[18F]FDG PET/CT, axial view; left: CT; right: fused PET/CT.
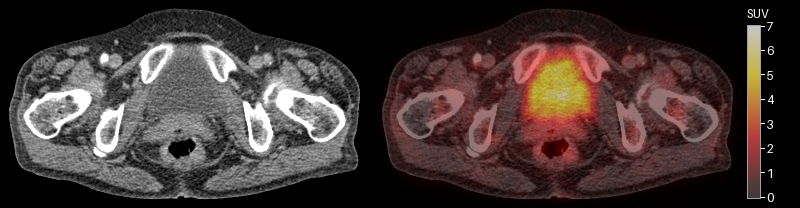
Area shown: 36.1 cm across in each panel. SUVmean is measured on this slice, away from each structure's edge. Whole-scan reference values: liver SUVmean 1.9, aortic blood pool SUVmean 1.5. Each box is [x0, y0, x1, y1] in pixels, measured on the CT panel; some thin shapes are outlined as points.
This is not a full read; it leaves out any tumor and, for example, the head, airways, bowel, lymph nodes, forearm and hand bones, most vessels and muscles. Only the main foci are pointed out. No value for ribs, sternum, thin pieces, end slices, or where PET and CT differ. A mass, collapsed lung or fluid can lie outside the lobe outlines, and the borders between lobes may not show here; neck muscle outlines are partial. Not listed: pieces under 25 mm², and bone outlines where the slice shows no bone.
Pelvic level.
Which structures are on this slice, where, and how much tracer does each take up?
Urinary bladder [147, 44, 224, 118]: peak SUV 6.5 in this picture. The left femoral artery is at [264, 53, 272, 63]. Right femoral artery: [101, 53, 107, 63]. Left femoral vein: [250, 55, 263, 68]. The right femoral vein is at [110, 53, 120, 65]. The left gluteus maximus is at [210, 146, 337, 189], SUVmean 0.5. Right gluteus maximus outline 28,138 73,147 111,163 140,170 157,183 157,188 133,188 84,172 45,165 28,152: SUVmean 0.5. Left iliopsoas, [281, 63, 303, 85], SUVmean 0.9. Right iliopsoas [70, 61, 93, 83]: SUVmean 0.8. Left ischium [243, 101, 273, 151]: SUVmean 1.0. Left pubic bone [197, 45, 236, 82]: SUVmean 1.7. The right ischium is at [96, 106, 122, 156], SUVmean 0.8. Right pubic bone, [140, 43, 174, 84], SUVmean 1.8. The left femur is at [262, 80, 344, 141], SUVmean 0.7. Right femur [24, 88, 91, 138]: SUVmean 0.6.
On PET there is increased uptake at [157, 60, 214, 114], in or next to the urinary bladder (peak SUV 6.5 in this picture).